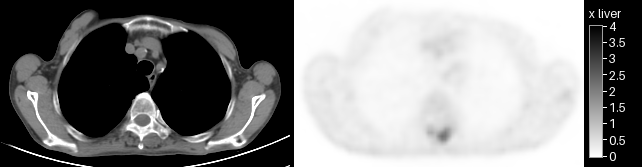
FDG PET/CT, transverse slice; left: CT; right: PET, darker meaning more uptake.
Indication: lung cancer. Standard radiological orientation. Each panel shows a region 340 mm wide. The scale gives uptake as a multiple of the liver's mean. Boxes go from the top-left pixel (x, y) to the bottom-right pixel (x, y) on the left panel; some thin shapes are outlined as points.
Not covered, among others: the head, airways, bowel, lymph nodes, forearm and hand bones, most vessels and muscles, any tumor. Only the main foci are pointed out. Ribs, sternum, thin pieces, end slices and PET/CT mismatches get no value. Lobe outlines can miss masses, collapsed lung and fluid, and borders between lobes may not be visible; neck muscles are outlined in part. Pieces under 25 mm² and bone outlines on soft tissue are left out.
Thoracic level.
The left upper lobe is at (152, 34) to (229, 134), mean uptake 0.1 times the liver's. Right upper lobe, (58, 25) to (148, 136), mean uptake 0.1 times the liver's. Left deep back muscles: (144, 134) to (165, 148). The right deep back muscles are at (115, 133) to (137, 147), mean uptake 0.3 times the liver's. The left scapula is at outline (258, 95) (264, 95) (264, 98) (256, 106) (252, 119) (242, 132) (243, 143) (239, 145) (231, 142) (208, 143) (225, 138) (241, 129) (251, 114) (252, 99). The right scapula is at outline (28, 91) (37, 93) (37, 112) (46, 127) (58, 137) (75, 144) (75, 148) (44, 142) (47, 133) (27, 95). Sternum: (127, 17) to (173, 31). The vertebrae (parts of two levels) are at (139, 93) to (150, 100) and (121, 97) to (166, 138). Right ribs at (54, 96) to (59, 112) and (68, 126) to (82, 139). Left ribs at (221, 58) to (231, 78) and (226, 102) to (233, 118) and (156, 111) to (166, 128) and (184, 133) to (208, 142).
There is a focus of increased uptake at the edge of the left deep back muscles (peak uptake 2.2 times the liver's mean), at (143, 133) to (155, 141). At the edge of a vertebra, degenerative change or muscle can take up FDG; infection, inflammation or a tumor can look the same.